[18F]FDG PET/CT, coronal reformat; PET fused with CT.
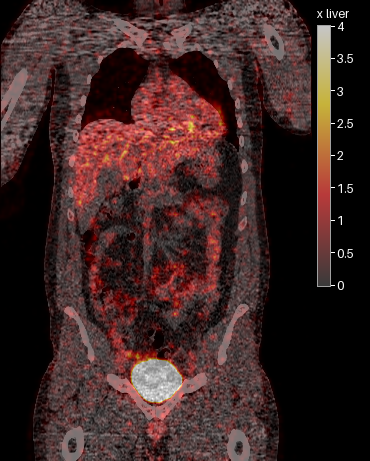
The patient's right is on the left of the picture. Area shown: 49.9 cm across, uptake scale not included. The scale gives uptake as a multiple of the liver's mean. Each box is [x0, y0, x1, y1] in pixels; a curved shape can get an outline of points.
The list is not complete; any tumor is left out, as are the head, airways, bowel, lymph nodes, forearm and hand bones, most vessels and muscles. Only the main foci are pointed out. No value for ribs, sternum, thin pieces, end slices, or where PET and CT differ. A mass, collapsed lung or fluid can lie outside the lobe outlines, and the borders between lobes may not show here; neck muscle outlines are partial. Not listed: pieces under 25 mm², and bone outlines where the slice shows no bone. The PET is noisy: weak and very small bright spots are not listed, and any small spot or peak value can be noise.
The plane lies in the front part of the trunk.
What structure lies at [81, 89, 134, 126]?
Right middle lobe, mean uptake 0.3 times the liver's.
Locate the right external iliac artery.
At [115, 351, 121, 358].
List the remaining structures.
Left gluteus medius: [232, 321, 255, 377]; mean uptake 0.2 times the liver's
Right external iliac or femoral vein: [117, 359, 126, 371]
Left upper lobe: outline 194,53 199,54 212,64 215,74 228,89 228,96 234,105 237,148 226,141 229,129 218,111 200,97 183,79 173,74 169,68 171,61 178,61 184,56; mean uptake 0.3 times the liver's
Right femur: [62, 426, 82, 460]; mean uptake 0.1 times the liver's
Right ventricle: [151, 83, 191, 142]; mean uptake 1.0 times the liver's
Urinary bladder: [136, 382, 175, 399]; peak over 4 x liver, where the scale ends
Left clavicle: [171, 25, 191, 46]; mean uptake 0.4 times the liver's
Right clavicle: [113, 19, 146, 46]; mean uptake 0.4 times the liver's
Right humerus: [1, 67, 26, 126]; mean uptake 0.3 times the liver's
Right ribs: [117, 41, 128, 46] and [97, 57, 101, 62] and [87, 75, 90, 82] and [80, 95, 85, 104] and [76, 114, 79, 122] and [73, 130, 76, 139] and [69, 155, 73, 166] and [68, 187, 71, 197] and [68, 209, 72, 219]
Right ilium: outline 65,306 71,306 81,321 93,351 93,360 87,358 87,348 80,336 79,325 74,318 65,314 63,311; mean uptake 0.6 times the liver's
Right upper lobe: [91, 50, 146, 91]; mean uptake 0.2 times the liver's
Left ilium: outline 243,303 248,308 235,319 229,335 229,343 225,350 225,360 222,363 218,363 220,345 225,339 237,306; mean uptake 0.4 times the liver's
Right iliopsoas: [84, 322, 115, 372] and [80, 391, 96, 418]; mean uptake 0.2 times the liver's
Left iliopsoas: [196, 313, 231, 380] and [210, 385, 231, 422]; mean uptake 0.3 times the liver's
Left external iliac or femoral vein: [188, 359, 194, 372]
Pulmonary artery: [167, 76, 184, 84]; mean uptake 1.0 times the liver's
Liver: outline 97,121 112,121 121,126 139,129 141,132 151,133 161,140 173,142 175,145 191,151 211,152 214,157 219,158 221,163 216,166 211,159 190,159 177,164 168,171 167,175 159,178 141,179 136,172 134,178 122,180 121,182 108,179 106,181 106,195 90,221 88,229 81,235 73,194 75,157 80,133 86,126; here 1.0 times the whole liver's mean
Gallbladder: [107, 180, 120, 195]; mean uptake 0.4 times the liver's
Right gluteus medius: [49, 328, 70, 388]; mean uptake 0.3 times the liver's
Left gluteus minimus: [228, 325, 242, 363] and [235, 375, 241, 382]; mean uptake 0.3 times the liver's
Myocardium: outline 188,94 196,95 210,102 221,117 223,123 222,132 210,144 192,141 183,134 179,126 176,119 176,107 178,102; mean uptake 1.1 times the liver's
Left ribs: [195, 44, 199, 49] and [214, 60, 217, 66] and [228, 80, 231, 88] and [235, 100, 239, 107] and [237, 117, 241, 126] and [239, 135, 243, 144] and [242, 160, 246, 170] and [241, 192, 246, 202] and [239, 217, 246, 229]
Left ventricle: [186, 101, 217, 139]; mean uptake 1.1 times the liver's
Right atrium: [130, 83, 154, 126]; mean uptake 0.9 times the liver's
Right acetabulum and pubic bone: outline 108,372 120,378 125,378 140,399 154,408 152,418 148,420 145,418 130,394 126,391 119,391 108,384 106,378; mean uptake 0.7 times the liver's
Right gluteus minimus: [69, 319, 82, 363]; mean uptake 0.2 times the liver's
Sternum: [163, 41, 171, 49]
Left acetabulum and pubic bone: outline 199,372 204,372 206,375 204,384 194,391 185,391 163,420 157,418 157,407 171,398 185,379 191,378; mean uptake 0.6 times the liver's
Left humerus: [264, 23, 282, 59]; mean uptake 0.1 times the liver's
Pancreas: [138, 186, 181, 211]; mean uptake 0.4 times the liver's
Left external iliac artery: [188, 350, 195, 358]
Stomach: [192, 160, 219, 188] and [140, 176, 176, 189]; mean uptake 0.6 times the liver's
Left femur: [227, 429, 249, 460]; mean uptake 0.2 times the liver's
Increased uptake in or close to the urinary bladder lies at [130, 354, 181, 401]; peak over 4 x liver, where the scale ends. The bladder's uptake reaches beyond its CT outline.